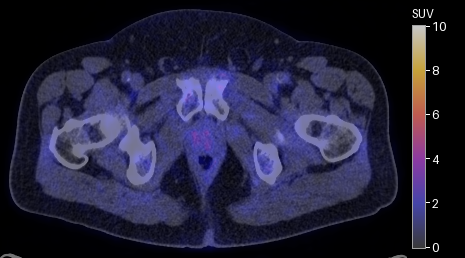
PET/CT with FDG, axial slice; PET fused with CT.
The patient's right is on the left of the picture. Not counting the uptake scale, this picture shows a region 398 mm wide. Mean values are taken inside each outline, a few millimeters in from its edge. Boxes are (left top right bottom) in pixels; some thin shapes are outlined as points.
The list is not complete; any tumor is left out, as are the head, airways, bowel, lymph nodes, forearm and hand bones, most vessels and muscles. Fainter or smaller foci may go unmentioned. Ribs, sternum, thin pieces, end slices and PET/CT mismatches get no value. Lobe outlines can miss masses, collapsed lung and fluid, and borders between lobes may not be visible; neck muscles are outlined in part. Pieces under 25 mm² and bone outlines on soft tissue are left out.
Pelvic level.
| Structure | Location | Uptake |
|---|---|---|
| left femoral artery | (277 74 285 82) | - |
| right femoral artery | (122 71 130 80) | - |
| left femoral vein | (265 75 274 85) | - |
| right femoral vein | (131 74 142 87) | - |
| left gluteus maximus | (232 158 367 224) | SUVmean 0.8 |
| right gluteus maximus | (42 166 184 224) | SUVmean 0.9 |
| left iliopsoas | (294 81 321 108) | SUVmean 0.8 |
| right iliopsoas | (88 80 119 107) | SUVmean 1.0 |
| left ischium | (254 141 281 184) | SUVmean 1.6 |
| left hip bone | (205 78 228 120) | SUVmean 1.4 |
| right ischium | (123 138 154 185) | SUVmean 1.3 |
| right pubic bone | (177 77 202 120) | SUVmean 1.8 |
| left femur | (294 114 361 161) | SUVmean 0.8 |
| right femur | (49 112 132 168) | SUVmean 0.7 |